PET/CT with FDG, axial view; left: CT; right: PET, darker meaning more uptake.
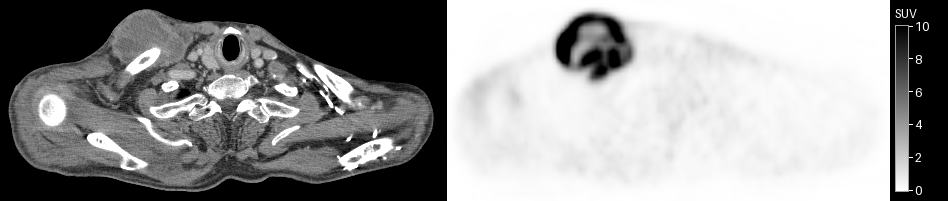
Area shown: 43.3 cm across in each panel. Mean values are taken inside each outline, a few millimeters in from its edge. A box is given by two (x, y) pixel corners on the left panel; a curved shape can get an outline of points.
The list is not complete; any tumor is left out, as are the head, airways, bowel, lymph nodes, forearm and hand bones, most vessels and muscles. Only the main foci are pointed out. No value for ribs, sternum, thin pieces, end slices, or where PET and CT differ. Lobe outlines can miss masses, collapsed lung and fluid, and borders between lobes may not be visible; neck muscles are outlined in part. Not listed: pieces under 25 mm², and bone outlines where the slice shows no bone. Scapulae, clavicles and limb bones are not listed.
Level of the thoracic inlet.
[{"structure": "left paraspinal muscles", "location": "(236, 119)-(263, 149)", "uptake": "mean SUV 0.4"}, {"structure": "right paraspinal muscles", "location": "(193, 119)-(223, 152)", "uptake": "mean SUV 0.5"}, {"structure": "vertebrae (parts of two levels)", "location": "(208, 74)-(247, 98) and (237, 99)-(269, 123) and (190, 102)-(219, 119) and (233, 110)-(244, 121)", "uptake": "mean SUV 0.8"}, {"structure": "right ribs", "location": "(162, 82)-(178, 90) and (151, 94)-(206, 118)"}, {"structure": "left ribs", "location": "(274, 85)-(296, 95) and (260, 99)-(296, 116)"}]
An area of increased uptake lies at the level of the lower neck, right of the midline, covering (106, 11)-(188, 83); peak above the display maximum of SUV 10.